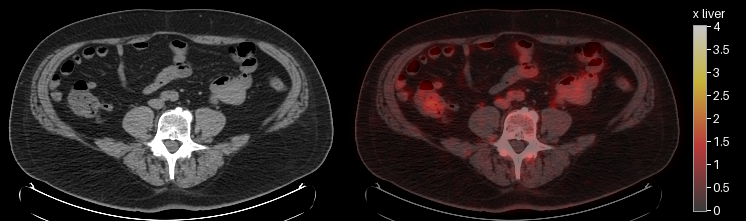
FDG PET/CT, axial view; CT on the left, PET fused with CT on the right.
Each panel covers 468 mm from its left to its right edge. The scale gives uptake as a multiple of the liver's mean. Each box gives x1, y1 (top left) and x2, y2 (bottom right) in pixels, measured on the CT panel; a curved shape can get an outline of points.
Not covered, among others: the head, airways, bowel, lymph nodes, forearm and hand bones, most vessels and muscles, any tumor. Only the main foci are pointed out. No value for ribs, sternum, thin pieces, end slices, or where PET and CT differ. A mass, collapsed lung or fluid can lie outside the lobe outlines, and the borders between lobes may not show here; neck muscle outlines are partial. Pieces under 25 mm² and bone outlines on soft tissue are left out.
The slice passes through the abdomen.
Left common iliac artery: x1=171 y1=94 x2=176 y2=99. Right common iliac artery: x1=161 y1=92 x2=169 y2=99. Inferior vena cava: x1=149 y1=99 x2=163 y2=108. The left deep back muscles are at x1=178 y1=150 x2=222 y2=185, mean uptake 0.3 times the liver's. Right deep back muscles x1=125 y1=149 x2=167 y2=184: mean uptake 0.3 times the liver's. Left psoas, x1=195 y1=108 x2=222 y2=138, mean uptake 0.4 times the liver's. The right psoas is at x1=125 y1=107 x2=153 y2=137, mean uptake 0.3 times the liver's. Vertebra outline 177,108 186,111 190,116 189,138 204,148 191,150 189,155 180,154 174,161 172,178 166,156 161,152 154,153 155,148 148,143 154,140 160,117: mean uptake 0.7 times the liver's.